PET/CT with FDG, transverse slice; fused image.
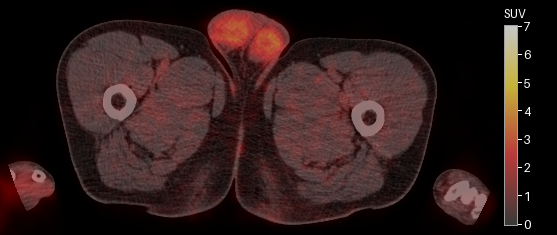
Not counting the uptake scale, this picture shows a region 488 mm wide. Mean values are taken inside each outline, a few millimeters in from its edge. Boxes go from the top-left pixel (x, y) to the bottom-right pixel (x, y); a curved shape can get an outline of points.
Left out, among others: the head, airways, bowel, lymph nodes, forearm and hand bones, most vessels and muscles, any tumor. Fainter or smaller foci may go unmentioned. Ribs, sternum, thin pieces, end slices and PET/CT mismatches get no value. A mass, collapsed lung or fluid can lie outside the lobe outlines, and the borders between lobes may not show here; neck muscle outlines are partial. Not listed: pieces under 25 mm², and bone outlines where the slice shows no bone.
Level of the upper thighs, below the pelvic bones.
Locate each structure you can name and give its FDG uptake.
Structures:
Left gluteus maximus: (306, 153) to (378, 199); mean SUV 0.5
Right gluteus maximus: (101, 142) to (160, 189); mean SUV 0.5
Left femur: (352, 100) to (384, 135); mean SUV 0.6
Right femur: (103, 84) to (135, 119); mean SUV 0.6